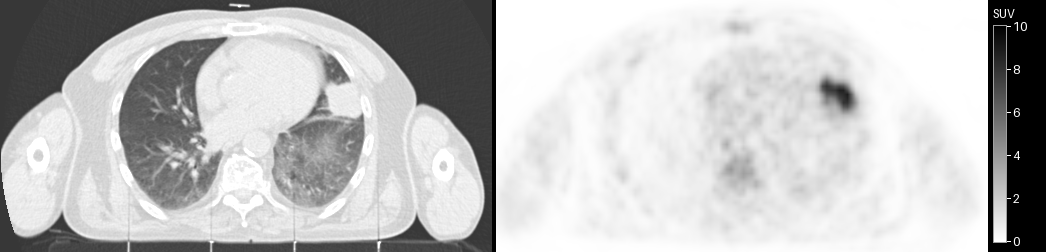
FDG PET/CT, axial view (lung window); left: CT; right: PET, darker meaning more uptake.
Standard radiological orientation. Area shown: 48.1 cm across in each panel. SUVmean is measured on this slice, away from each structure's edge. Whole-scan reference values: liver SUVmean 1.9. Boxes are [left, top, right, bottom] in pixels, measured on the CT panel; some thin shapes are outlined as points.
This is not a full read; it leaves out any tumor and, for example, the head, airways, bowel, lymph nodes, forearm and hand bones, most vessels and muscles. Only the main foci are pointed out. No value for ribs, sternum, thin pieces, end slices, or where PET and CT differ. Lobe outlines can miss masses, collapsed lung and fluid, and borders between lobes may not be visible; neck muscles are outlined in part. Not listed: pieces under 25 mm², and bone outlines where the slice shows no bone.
Thoracic level.
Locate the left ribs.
At [335, 52, 353, 76] and [361, 97, 370, 117] and [363, 135, 371, 154] and [351, 169, 364, 187] and [263, 185, 285, 209] and [320, 200, 344, 217].
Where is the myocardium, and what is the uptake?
Outline 284,51 302,54 313,65 316,75 310,104 293,117 281,117 280,112 294,105 303,93 301,66 294,60 284,60 268,81 261,81 258,77 261,69; SUVmean about 1.4, below the liver.
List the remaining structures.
Left atrium: [209, 97, 279, 141]; SUVmean about 1.5, below the liver
Sternum: [225, 23, 262, 35]
Right deep back muscles: [194, 209, 237, 228]; SUVmean about 1.0
Left upper lobe: [315, 46, 348, 78] and outline 320,92 323,97 323,105 330,111 332,117 318,117 298,124 311,111 and [335, 114, 364, 122]
Right upper lobe: outline 220,37 227,39 207,59 201,57 152,71 123,99 138,69 161,49 177,41; SUVmean about 0.3, well below the liver
Vertebra: [223, 154, 265, 191] and [223, 198, 262, 217]; SUVmean about 2.9
Left lower lobe: [272, 118, 364, 207]; SUVmean about 1.2, below the liver
Right atrium: [195, 60, 220, 108]; SUVmean about 1.3, below the liver
Right lower lobe: [120, 125, 222, 210]; SUVmean about 0.6, well below the liver
Aorta: [243, 131, 270, 154] and [220, 75, 247, 99]; SUVmean about 1.2, below the liver
Left ventricle: [255, 61, 303, 111]; SUVmean about 1.4, below the liver
Left humerus: [433, 149, 453, 181]; SUVmean about 0.7
Right humerus: [27, 137, 49, 172]; SUVmean about 1.1
Right middle lobe: [118, 58, 205, 134]; SUVmean about 0.4, well below the liver
Right ventricle: [226, 40, 285, 73]; SUVmean about 1.2, below the liver
Left deep back muscles: [249, 209, 293, 230]; SUVmean about 0.8
Right ribs: [134, 49, 153, 70] and [112, 94, 122, 114] and [112, 132, 120, 150] and [120, 165, 133, 187] and [212, 187, 223, 204] and [141, 202, 166, 217]
There is a focus of increased uptake in the chest, left of the midline, next to the left upper lobe and the left lower lobe (peak SUV 8.8 in this picture), at [320, 75, 360, 116].